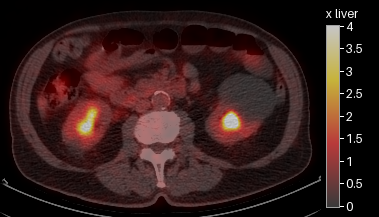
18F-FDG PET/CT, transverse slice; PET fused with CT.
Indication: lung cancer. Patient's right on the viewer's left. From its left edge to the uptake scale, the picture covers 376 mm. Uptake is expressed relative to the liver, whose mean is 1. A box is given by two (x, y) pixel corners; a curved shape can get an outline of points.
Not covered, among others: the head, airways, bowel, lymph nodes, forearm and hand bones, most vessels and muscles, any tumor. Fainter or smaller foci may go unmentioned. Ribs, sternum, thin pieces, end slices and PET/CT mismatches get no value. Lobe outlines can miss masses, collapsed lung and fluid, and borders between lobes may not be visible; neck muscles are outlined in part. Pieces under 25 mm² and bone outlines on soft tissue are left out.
The slice passes through the abdomen.
| Structure | Location | Uptake |
|---|---|---|
| left kidney | (206, 110)-(260, 142) | about 2.1 x liver |
| right kidney | (62, 101)-(111, 150) | about 1.6 x liver |
| liver | (38, 97)-(46, 116) | - |
| pancreas | (138, 79)-(147, 85) | - |
| aorta | (151, 91)-(170, 108) | about 0.7 x liver |
| IVC | (135, 99)-(149, 111) | - |
| left paraspinal muscles | (166, 157)-(218, 193) | about 0.3 x liver |
| right paraspinal muscles | (101, 161)-(154, 193) | about 0.3 x liver |
| left psoas muscle | (181, 115)-(192, 147) | - |
| right psoas muscle | (122, 119)-(134, 151) | about 0.3 x liver |
| vertebra | (136, 112)-(177, 143) and outline (148, 150) (155, 154) (170, 152) (171, 157) (163, 163) (164, 185) (161, 187) (157, 185) (158, 179) (153, 164) (143, 156) (143, 153) | - |
Increased uptake in or close to the left kidney lies at (222, 111)-(240, 130); peak above the display maximum of 4 x liver. Increased uptake in or close to the right kidney lies at (77, 107)-(97, 135); peak above the display maximum of 4 x liver.